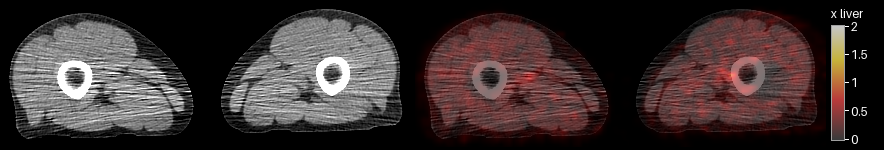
[18F]FDG PET/CT, axial view; CT on the left, PET fused with CT on the right.
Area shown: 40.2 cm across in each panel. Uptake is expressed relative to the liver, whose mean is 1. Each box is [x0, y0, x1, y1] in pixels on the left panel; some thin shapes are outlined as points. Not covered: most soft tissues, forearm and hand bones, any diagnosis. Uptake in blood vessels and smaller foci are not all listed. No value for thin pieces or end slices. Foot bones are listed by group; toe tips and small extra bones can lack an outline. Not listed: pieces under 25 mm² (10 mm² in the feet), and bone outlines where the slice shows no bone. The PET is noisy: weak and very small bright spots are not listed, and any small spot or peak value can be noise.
Thigh level.
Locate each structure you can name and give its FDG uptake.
Structures:
- Left femur: [316, 56, 349, 95]; mean uptake 0.2 times the liver's
- Right femur: [57, 60, 92, 99]; mean uptake 0.1 times the liver's